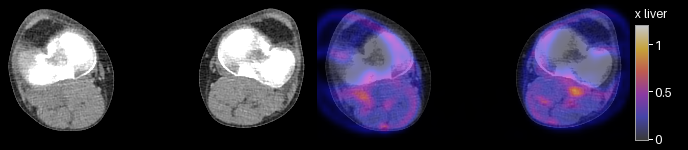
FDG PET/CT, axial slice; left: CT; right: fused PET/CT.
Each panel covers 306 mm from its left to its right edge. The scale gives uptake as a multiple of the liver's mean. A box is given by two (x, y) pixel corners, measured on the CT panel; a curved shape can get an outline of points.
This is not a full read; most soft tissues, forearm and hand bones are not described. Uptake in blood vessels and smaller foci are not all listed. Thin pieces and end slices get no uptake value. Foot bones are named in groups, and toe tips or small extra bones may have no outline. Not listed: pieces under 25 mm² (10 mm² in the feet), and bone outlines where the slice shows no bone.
Knee region.
Left tibia, (218, 27)-(294, 87), mean uptake 0.1 times the liver's. Right tibia, (20, 30)-(95, 85), mean uptake 0.2 times the liver's.